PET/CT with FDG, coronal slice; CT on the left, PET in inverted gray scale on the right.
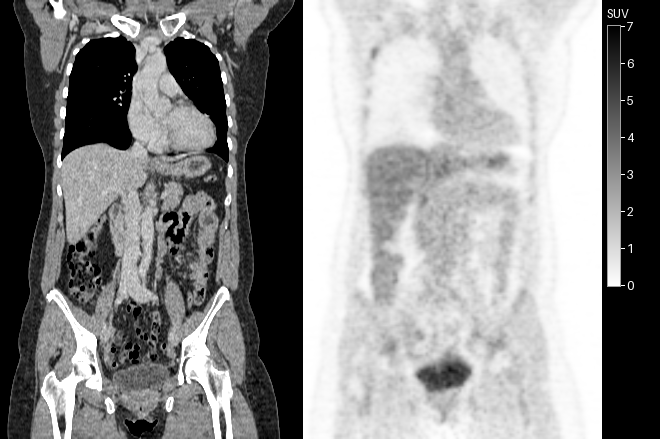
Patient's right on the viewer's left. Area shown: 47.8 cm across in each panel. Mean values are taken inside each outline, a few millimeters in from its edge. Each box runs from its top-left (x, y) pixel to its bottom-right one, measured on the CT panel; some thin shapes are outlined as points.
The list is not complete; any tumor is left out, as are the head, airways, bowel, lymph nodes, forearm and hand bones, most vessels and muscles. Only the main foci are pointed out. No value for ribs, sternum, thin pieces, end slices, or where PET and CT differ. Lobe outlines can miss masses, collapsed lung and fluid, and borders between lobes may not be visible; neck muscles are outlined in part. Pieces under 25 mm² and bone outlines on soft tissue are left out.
The plane lies in the middle of the trunk.
On this slice:
- Bladder: (113, 364) to (167, 391); SUV up to 6.5 here
- Liver: (62, 143) to (148, 243) and (161, 154) to (183, 160); mean SUV 2.9
- Lower lobe of the left lung: (207, 141) to (227, 160)
- Lower lobe of the right lung: (62, 94) to (131, 157); mean SUV 0.5
- Middle lobe of the right lung: (76, 90) to (129, 127); mean SUV 0.6
- Upper lobe of the left lung: (165, 38) to (227, 140); mean SUV 0.5
- Upper lobe of the right lung: (68, 38) to (136, 95); mean SUV 0.4
- Pancreas: (161, 180) to (183, 209); mean SUV 1.9
- Stomach with its contents: (156, 156) to (210, 177); mean SUV 2.2
- Left lobe of the thyroid: (151, 4) to (153, 8)
- Right lobe of the thyroid: (148, 0) to (150, 8)
- Heart muscle: outline (178, 103) (193, 105) (210, 118) (214, 126) (214, 142) (211, 145) (204, 149) (191, 151) (190, 149) (176, 149) (164, 142) (163, 122) (169, 129) (172, 140) (176, 143) (197, 146) (198, 144) (206, 143) (209, 138) (209, 129) (203, 118) (190, 110) (174, 108) (174, 105); mean SUV 1.4
- Right atrium: (127, 99) to (162, 142); mean SUV 1.8
- Left ventricle: (161, 107) to (208, 145); mean SUV 1.6
- Right ventricle: (149, 139) to (166, 149)
- Aorta: (140, 54) to (167, 112) and (139, 206) to (153, 275); mean SUV 1.9
- Left iliac artery: outline (142, 276) (144, 276) (144, 284) (146, 288) (149, 291) (155, 293) (157, 296) (156, 301) (151, 299) (143, 290) and (171, 326) to (174, 331)
- Right iliac artery: (114, 295) to (123, 305) and (102, 323) to (106, 329)
- Left common iliac vein: (128, 283) to (148, 303); mean SUV 1.6
- Left iliac vein: (168, 332) to (177, 344); mean SUV 1.9
- Right common iliac vein: (119, 280) to (131, 294); mean SUV 1.8
- Right iliac vein: (100, 328) to (109, 342); mean SUV 2.1
- IVC: (121, 188) to (138, 280) and (130, 143) to (146, 155); mean SUV 1.9
- Portal or splenic vein: (102, 186) to (122, 194) and (161, 189) to (167, 198)
- Pulmonary artery: (157, 73) to (178, 95); mean SUV 2.1
- Left gluteus medius: (217, 300) to (241, 365); mean SUV 1.2
- Right gluteus medius: (36, 302) to (62, 378); mean SUV 1.1
- Left gluteus minimus: (206, 319) to (223, 367); mean SUV 1.1
- Right gluteus minimus: (52, 317) to (75, 372); mean SUV 1.2
- Left iliopsoas muscle: (164, 281) to (214, 337); mean SUV 1.2
- Right iliopsoas muscle: outline (111, 280) (114, 281) (114, 288) (110, 309) (99, 331) (92, 333) (74, 318) (67, 300) (70, 300) (77, 308) (85, 311) (88, 315) (91, 315) (95, 312) (97, 298) (103, 287); mean SUV 1.2
- Left iliac bone and acetabulum: outline (222, 285) (228, 291) (228, 299) (225, 299) (216, 310) (206, 330) (204, 344) (209, 354) (207, 357) (194, 357) (191, 359) (183, 370) (183, 382) (179, 384) (178, 375) (182, 357) (182, 341) (196, 329) (196, 326) (203, 322) (213, 305) (218, 289); mean SUV 1.9
- Left ischiopubic ramus and ischium: (165, 396) to (172, 412)
- Left acetabulum and ischium: (186, 375) to (188, 382)
- Right iliac bone and acetabulum: outline (52, 289) (56, 289) (62, 296) (73, 318) (84, 326) (88, 332) (91, 332) (95, 338) (94, 355) (101, 385) (99, 391) (86, 384) (90, 378) (88, 368) (80, 363) (74, 363) (72, 359) (76, 354) (76, 336) (74, 335) (73, 326) (62, 308) (52, 297) (51, 299) (46, 297); mean SUV 1.8
- Right ischiopubic ramus and ischium: (105, 398) to (113, 414)
- Left clavicle: (160, 13) to (184, 35); mean SUV 1.5
- Right clavicle: (111, 15) to (138, 37); mean SUV 1.2
- Left femur: (185, 356) to (231, 438); mean SUV 1.2
- Right femur: (41, 362) to (91, 438); mean SUV 1.2
- Right humerus: (49, 0) to (64, 18)
- Right ribs: (104, 32) to (118, 37) and (82, 39) to (89, 44) and (74, 49) to (78, 53) and (66, 64) to (71, 74) and (62, 88) to (67, 97) and (60, 107) to (64, 119) and (60, 129) to (63, 138) and (58, 154) to (61, 166) and (57, 186) to (61, 194)
- Left ribs: (182, 32) to (193, 38) and (204, 41) to (211, 46) and (215, 54) to (220, 61) and (221, 73) to (225, 83) and (225, 96) to (228, 106) and (228, 116) to (230, 127) and (227, 139) to (230, 147) and (228, 165) to (231, 175) and (225, 195) to (230, 203)